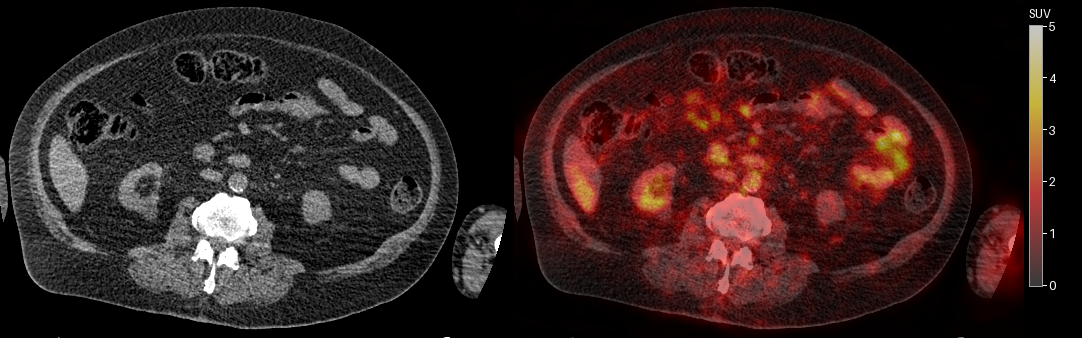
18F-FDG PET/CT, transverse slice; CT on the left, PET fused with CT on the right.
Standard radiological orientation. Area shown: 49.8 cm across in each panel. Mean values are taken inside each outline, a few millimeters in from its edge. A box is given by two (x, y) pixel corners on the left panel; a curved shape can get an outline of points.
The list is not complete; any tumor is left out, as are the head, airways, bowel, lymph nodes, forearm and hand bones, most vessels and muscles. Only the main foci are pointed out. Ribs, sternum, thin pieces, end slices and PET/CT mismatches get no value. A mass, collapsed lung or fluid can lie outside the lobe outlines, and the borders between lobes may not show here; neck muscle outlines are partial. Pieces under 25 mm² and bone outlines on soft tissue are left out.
Abdominal level.
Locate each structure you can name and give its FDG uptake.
Left kidney: (302, 190)-(331, 223). Right kidney (118, 162)-(161, 217): SUVmean 2.4. Liver: (49, 135)-(88, 211). Aorta, (229, 172)-(248, 191), SUVmean 2.5. Inferior vena cava: (201, 169)-(221, 180). The left deep back muscles are at (219, 264)-(286, 303), SUVmean 0.9. Right deep back muscles, (135, 253)-(203, 294), SUVmean 0.8. The left psoas is at (250, 209)-(271, 254), SUVmean 0.9. Right psoas (169, 201)-(189, 243): SUVmean 1.2. The vertebrae (parts of two levels) are at (193, 197)-(255, 240) and (192, 239)-(209, 260) and (201, 247)-(212, 260) and (227, 247)-(238, 269) and (219, 252)-(229, 265) and (204, 270)-(214, 292).